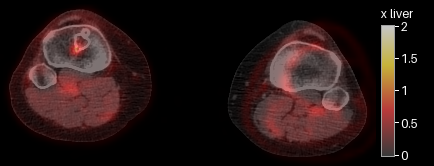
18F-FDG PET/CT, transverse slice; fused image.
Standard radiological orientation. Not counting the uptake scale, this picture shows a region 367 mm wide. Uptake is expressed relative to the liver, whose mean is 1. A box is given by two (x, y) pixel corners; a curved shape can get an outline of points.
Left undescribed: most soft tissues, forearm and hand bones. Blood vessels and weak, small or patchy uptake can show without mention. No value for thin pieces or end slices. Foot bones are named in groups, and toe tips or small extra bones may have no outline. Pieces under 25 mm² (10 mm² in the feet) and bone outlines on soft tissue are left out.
Level of the knees.
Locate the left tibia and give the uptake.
At (269, 41)-(340, 92); about 0.2 x liver.
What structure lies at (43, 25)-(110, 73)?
Right tibia, about 0.1 x liver.
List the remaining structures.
Left fibula: (322, 87)-(347, 110); about 0.2 x liver
Right fibula: (30, 64)-(56, 88); about 0.2 x liver